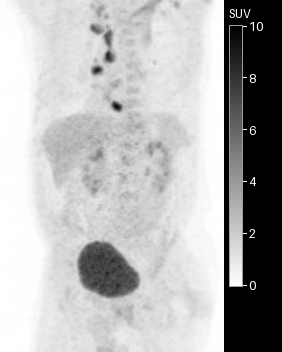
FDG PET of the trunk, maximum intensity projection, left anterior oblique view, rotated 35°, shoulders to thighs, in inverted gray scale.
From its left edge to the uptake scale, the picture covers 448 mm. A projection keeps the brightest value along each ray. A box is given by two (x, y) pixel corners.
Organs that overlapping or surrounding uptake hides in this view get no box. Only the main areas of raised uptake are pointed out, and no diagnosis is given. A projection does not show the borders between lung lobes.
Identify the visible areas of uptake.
Visible uptake, head to foot:
- Spleen: (145, 110)-(191, 156); projected value about SUV 1.9
- Liver: (39, 113)-(128, 193); projected value about SUV 2.5
- Left kidney: (138, 138)-(177, 199); peak SUV 4.8 in this picture
- Right kidney: (76, 141)-(111, 202); peak SUV 5.1 in this picture
- Urinary bladder: (75, 240)-(143, 301); peak SUV 8.7 in this picture
Focal uptake in the right lung field, in or next to the right lower lobe, at (109, 99)-(124, 112): peak SUV 9.7 in this picture. There is a focus of increased uptake in the chest, right of the midline (peak SUV 8.8 in this picture), at (90, 63)-(104, 76). Increased uptake in the chest, right of the midline covers (101, 28)-(116, 64) (peak SUV 8.6 in this picture). A focus of increased uptake lies in the right lung field, in or next to the right upper lobe, at (88, 22)-(105, 34); peak SUV 6.5 in this picture. A focus of increased uptake lies in the lower neck or upper chest, right of the midline, at (93, 3)-(105, 18); peak SUV 4.2 in this picture. Increased uptake in the chest, left of the midline covers (130, 0)-(162, 17) (peak SUV 3.9 in this picture).